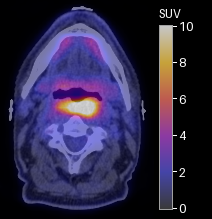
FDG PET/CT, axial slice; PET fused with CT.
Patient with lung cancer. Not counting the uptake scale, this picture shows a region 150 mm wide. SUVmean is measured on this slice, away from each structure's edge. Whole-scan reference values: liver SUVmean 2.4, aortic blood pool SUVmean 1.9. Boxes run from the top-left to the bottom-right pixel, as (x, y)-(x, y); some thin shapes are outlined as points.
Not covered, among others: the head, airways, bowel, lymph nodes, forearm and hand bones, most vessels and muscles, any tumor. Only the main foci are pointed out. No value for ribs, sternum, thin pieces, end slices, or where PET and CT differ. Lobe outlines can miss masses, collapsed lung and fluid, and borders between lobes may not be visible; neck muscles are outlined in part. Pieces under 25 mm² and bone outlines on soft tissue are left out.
Level of the upper cervical spine.
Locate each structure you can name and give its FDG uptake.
Cervical vertebra (64, 116)-(88, 136) and outline (54, 124) (57, 132) (62, 134) (66, 149) (72, 153) (86, 146) (87, 139) (94, 133) (92, 127) (105, 131) (105, 136) (99, 140) (100, 149) (83, 156) (77, 172) (69, 172) (67, 157) (49, 144) (54, 137) (47, 128): SUVmean 1.8.
Focal uptake at the level of the upper neck, near the midline, next to the spine, at (52, 79)-(106, 119): peak above SUV 10, the top of the scale. There is a focus of increased uptake at the level of the upper neck, over 4 cm in front of the spine (peak SUV 4.4 in this picture), at (85, 38)-(100, 55).